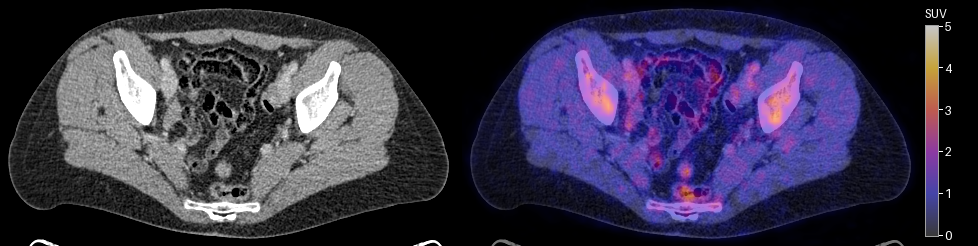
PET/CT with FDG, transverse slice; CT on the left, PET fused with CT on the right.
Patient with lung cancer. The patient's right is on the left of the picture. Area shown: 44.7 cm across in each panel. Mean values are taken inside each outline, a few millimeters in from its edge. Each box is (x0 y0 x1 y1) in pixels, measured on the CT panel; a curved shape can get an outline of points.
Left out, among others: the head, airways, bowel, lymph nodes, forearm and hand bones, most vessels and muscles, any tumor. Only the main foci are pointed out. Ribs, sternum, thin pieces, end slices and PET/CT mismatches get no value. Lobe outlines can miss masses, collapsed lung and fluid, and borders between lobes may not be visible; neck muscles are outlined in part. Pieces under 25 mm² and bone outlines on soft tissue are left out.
Pelvic level.
| Structure | Location | Uptake |
|---|---|---|
| left external iliac artery | (288 61 298 73) | - |
| right external iliac artery | (160 57 169 69) | - |
| left external iliac vein | (276 70 290 102) | SUVmean 1.5 |
| right external iliac vein | (162 67 176 97) | SUVmean 1.9 |
| left gluteus maximus | outline 382,137 386,157 378,168 320,186 284,210 276,213 266,210 271,195 306,161 356,141 | SUVmean 0.9 |
| right gluteus maximus | outline 66,126 101,135 152,164 169,181 184,210 177,213 139,186 101,169 77,163 69,156 63,142 | SUVmean 0.9 |
| left gluteus medius | (314 58 393 149) | SUVmean 1.2 |
| right gluteus medius | (59 54 105 129) and (122 132 136 145) | SUVmean 1.2 |
| left gluteus minimus | (325 61 353 128) | SUVmean 1.1 |
| right gluteus minimus | (96 47 130 119) | SUVmean 1.2 |
| left iliopsoas | (293 43 341 89) | SUVmean 1.2 |
| right iliopsoas | (114 34 161 85) | SUVmean 1.1 |
| left ilium | (296 61 339 133) | SUVmean 2.4 |
| right ilium | (114 50 155 123) | SUVmean 2.2 |
| sacrum | (185 200 259 219) | SUVmean 1.6 |